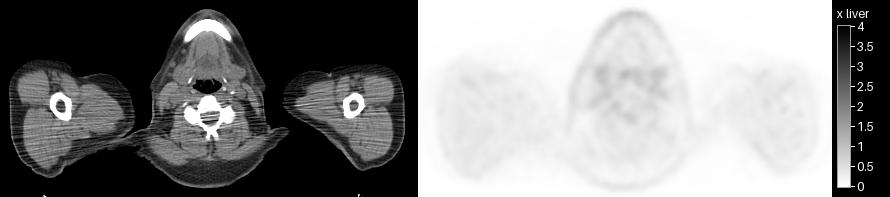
FDG PET/CT, transverse slice; CT on the left, PET in inverted gray scale on the right.
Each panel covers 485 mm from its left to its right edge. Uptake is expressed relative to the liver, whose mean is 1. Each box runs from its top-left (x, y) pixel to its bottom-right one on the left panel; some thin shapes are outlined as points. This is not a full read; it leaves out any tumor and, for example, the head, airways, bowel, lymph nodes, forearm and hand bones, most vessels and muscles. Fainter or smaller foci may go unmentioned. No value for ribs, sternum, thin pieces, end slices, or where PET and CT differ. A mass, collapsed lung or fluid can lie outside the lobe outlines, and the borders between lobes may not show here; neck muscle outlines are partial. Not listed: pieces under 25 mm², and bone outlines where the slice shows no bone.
Level of the middle cervical spine.
| Structure | Location | Uptake |
|---|---|---|
| left humerus | (343, 93) to (363, 118) | mean uptake 0.4 times the liver's |
| right humerus | (50, 93) to (71, 120) | mean uptake 0.3 times the liver's |
| cervical vertebrae (parts of two levels) | (201, 96) to (215, 104) and (185, 102) to (233, 139) | - |